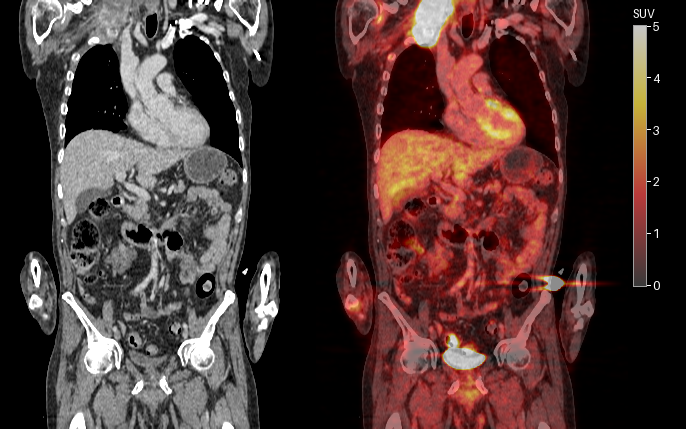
PET/CT with FDG, coronal slice; left: CT; right: fused PET/CT.
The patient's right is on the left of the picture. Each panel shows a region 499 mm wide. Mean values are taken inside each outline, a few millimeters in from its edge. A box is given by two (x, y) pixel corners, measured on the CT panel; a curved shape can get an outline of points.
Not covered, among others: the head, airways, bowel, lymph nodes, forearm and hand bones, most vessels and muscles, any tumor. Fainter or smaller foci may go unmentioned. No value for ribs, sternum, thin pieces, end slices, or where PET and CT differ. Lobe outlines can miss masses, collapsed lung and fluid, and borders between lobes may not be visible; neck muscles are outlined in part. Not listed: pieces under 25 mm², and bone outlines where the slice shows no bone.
The plane lies in the middle of the trunk.
Anatomy and uptake:
Urinary bladder: (129, 350)-(165, 366); peak over SUV 5, where the scale ends
Gallbladder: (75, 187)-(111, 213); SUVmean about 2.1, below the liver
Liver: (60, 129)-(189, 224); SUVmean about 2.5
Left lower lobe: (210, 131)-(241, 164); SUVmean about 0.3, well below the liver
Right lower lobe: outline (69, 118) (93, 120) (106, 126) (118, 127) (119, 130) (113, 132) (106, 128) (86, 128) (72, 136) (65, 145) (65, 120); SUVmean about 0.7, well below the liver
Right middle lobe: (66, 96)-(126, 128); SUVmean about 0.6, well below the liver
Left upper lobe: (173, 36)-(237, 140); SUVmean about 0.5, well below the liver
Right upper lobe: (68, 45)-(123, 100); SUVmean about 0.5, well below the liver
Pancreas: (124, 197)-(147, 220) and (173, 182)-(184, 192); SUVmean about 1.9, below the liver
Stomach: (183, 148)-(226, 183); SUVmean about 1.0, below the liver
Myocardium: outline (179, 103) (198, 109) (209, 122) (210, 136) (203, 145) (199, 147) (179, 147) (178, 145) (173, 145) (166, 136) (162, 124) (165, 124) (182, 142) (194, 144) (204, 138) (204, 122) (192, 111) (174, 110) (174, 105); SUVmean about 2.7, similar to the liver
Right atrium: (127, 103)-(161, 141); SUVmean about 1.6, below the liver
Left ventricle: (161, 107)-(204, 143); SUVmean about 2.6, similar to the liver
Right ventricle: (155, 129)-(172, 147); SUVmean about 1.6, below the liver
Aorta: (136, 56)-(168, 117) and (149, 245)-(156, 274); SUVmean about 1.7, below the liver
Left common iliac artery: (154, 275)-(156, 289)
Left iliac artery: (182, 322)-(187, 327)
Right common iliac artery: outline (147, 275) (150, 275) (151, 278) (149, 279) (146, 286) (141, 287) (138, 291) (133, 291) (136, 285) (139, 285)
Right iliac artery: (112, 326)-(116, 331)
Left iliac or femoral vein: (182, 328)-(187, 336)
Right iliac vein: (115, 330)-(120, 338)
Portal and splenic vein: outline (121, 170) (125, 172) (125, 181) (142, 187) (148, 193) (149, 198) (141, 198) (117, 181) (115, 172) (120, 172) and (167, 184)-(174, 194); SUVmean about 1.7, below the liver
Pulmonary artery: (155, 73)-(173, 95); SUVmean about 1.7, below the liver
Right gluteus medius: (63, 318)-(67, 334)
Left gluteus minimus: (220, 305)-(231, 332)
Right gluteus minimus: (65, 305)-(79, 344); SUVmean about 0.8
Left iliopsoas: outline (219, 298) (221, 298) (220, 306) (207, 320) (201, 332) (196, 336) (191, 336) (188, 331) (188, 311) (190, 309) (193, 311) (196, 317) (203, 317) and (209, 358)-(223, 389); SUVmean about 0.8
Right iliopsoas: (82, 303)-(111, 336) and (80, 377)-(92, 396); SUVmean about 0.8
Left ilium and acetabulum: outline (226, 290) (231, 290) (234, 294) (234, 299) (215, 320) (211, 338) (207, 344) (197, 346) (190, 357) (187, 358) (187, 361) (182, 364) (178, 359) (177, 352) (183, 341) (185, 339) (196, 339) (202, 334) (210, 318) (221, 306); SUVmean about 0.9
Left pubic bone: (159, 377)-(170, 394)
Right ilium and acetabulum: outline (65, 292) (70, 292) (76, 304) (97, 332) (103, 337) (114, 339) (120, 350) (118, 368) (112, 355) (108, 355) (103, 349) (90, 349) (88, 347) (88, 337) (82, 320) (77, 316) (73, 307) (63, 299) (62, 294); SUVmean about 0.9
Right pubic bone: (131, 380)-(142, 394)
Left clavicle: (197, 0)-(203, 3)
Right clavicle: (80, 0)-(90, 5)
Left femur: (190, 347)-(213, 370) and (222, 420)-(232, 428); SUVmean about 0.5
Right femur: (84, 347)-(111, 374) and (69, 412)-(84, 428); SUVmean about 0.5
Left humerus: (229, 0)-(259, 35); SUVmean about 0.5
Right humerus: (32, 0)-(62, 44); SUVmean about 0.6
Left scapula: (214, 0)-(221, 10)
Right scapula: (62, 0)-(82, 21); SUVmean about 0.9
Right ribs: (88, 37)-(97, 44) and (72, 54)-(78, 59) and (66, 71)-(72, 80) and (65, 88)-(70, 95) and (61, 105)-(67, 113) and (60, 124)-(64, 138) and (58, 150)-(62, 162) and (58, 184)-(61, 196)
Left ribs: (179, 28)-(187, 36) and (200, 37)-(208, 42) and (214, 52)-(219, 61) and (223, 71)-(228, 81) and (229, 92)-(234, 100) and (235, 111)-(239, 123) and (239, 137)-(243, 149) and (243, 169)-(246, 181) and (238, 208)-(241, 214)
Increased uptake in or close to the urinary bladder lies at (127, 335)-(168, 368); peak over SUV 5, where the scale ends.
An area of increased uptake lies in the chest, right of the midline, next to the right upper lobe, covering (93, 0)-(137, 46); peak over SUV 5, where the scale ends.
There is also increased uptake at (225, 277)-(247, 289) (peak over SUV 5, where the scale ends).